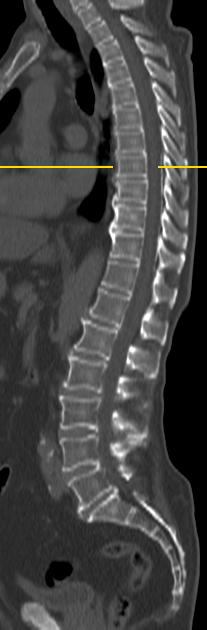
Sagittal CT along the spine; the yellow line, broken over the vertebra, marks the level of the next picture.
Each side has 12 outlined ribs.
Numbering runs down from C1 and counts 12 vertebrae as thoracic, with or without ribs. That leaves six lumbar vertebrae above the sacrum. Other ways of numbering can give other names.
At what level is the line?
Level: T8.
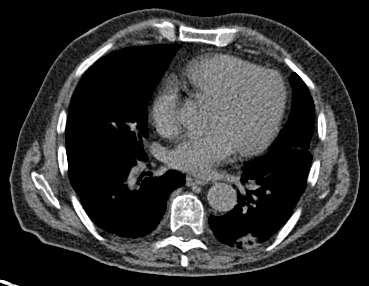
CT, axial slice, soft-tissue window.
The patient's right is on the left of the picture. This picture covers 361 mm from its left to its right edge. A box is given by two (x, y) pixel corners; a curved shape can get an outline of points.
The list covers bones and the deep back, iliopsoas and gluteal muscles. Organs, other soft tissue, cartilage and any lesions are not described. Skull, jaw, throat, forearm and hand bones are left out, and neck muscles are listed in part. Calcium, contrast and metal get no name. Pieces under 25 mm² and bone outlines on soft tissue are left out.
Anatomy:
Part of T7: (181, 256)-(187, 265)
T8: (171, 196)-(202, 233) and (152, 236)-(207, 250)
Left rib 5: (286, 60)-(313, 88)
Left rib 6: (318, 114)-(325, 139)
Left rib 7: (308, 162)-(319, 185)
Left rib 8: (266, 211)-(299, 250)
Right rib 5: (75, 46)-(108, 75)
Right rib 6: (58, 113)-(65, 133)
Right rib 7: (58, 146)-(66, 175)
Right rib 8: (74, 199)-(103, 239)
Sternum: (179, 26)-(221, 44)
Right scapula: (32, 173)-(58, 206)
Left paraspinal muscles: (189, 251)-(225, 265)
Right paraspinal muscles: (141, 248)-(177, 264)